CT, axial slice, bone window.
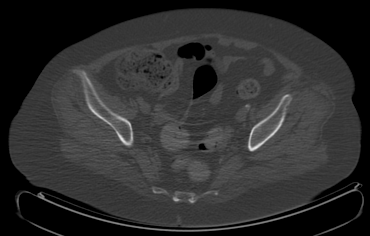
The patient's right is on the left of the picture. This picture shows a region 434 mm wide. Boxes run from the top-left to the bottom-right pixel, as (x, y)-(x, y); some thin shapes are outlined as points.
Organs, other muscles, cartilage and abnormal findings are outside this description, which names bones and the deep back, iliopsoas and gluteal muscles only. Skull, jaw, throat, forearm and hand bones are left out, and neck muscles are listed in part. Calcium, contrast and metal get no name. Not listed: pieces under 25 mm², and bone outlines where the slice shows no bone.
Pelvic level.
Anatomy:
- Left ilium: outline (288, 94) (291, 95) (291, 100) (280, 127) (264, 143) (250, 151) (248, 139) (252, 128) (267, 117)
- Right ilium: outline (77, 68) (85, 73) (98, 97) (130, 123) (130, 146) (123, 144) (114, 129) (89, 109) (81, 80) (73, 72)
- Sacrum: (172, 191)-(199, 202) and (152, 187)-(166, 193) and (201, 191)-(217, 195)
- Left gluteus maximus: outline (317, 151) (322, 152) (322, 161) (306, 172) (265, 183) (235, 198) (224, 196) (229, 184) (252, 166)
- Right gluteus maximus: outline (63, 139) (116, 156) (132, 165) (144, 178) (148, 191) (140, 193) (121, 181) (69, 159) (61, 150) (60, 143)
- Left gluteus medius: outline (316, 97) (325, 102) (326, 108) (318, 123) (316, 140) (310, 152) (295, 157) (259, 158) (301, 122) (305, 108)
- Right gluteus medius: outline (59, 91) (63, 91) (72, 106) (105, 133) (118, 149) (85, 143) (69, 136) (57, 115) (55, 98)
- Left gluteus minimus: outline (300, 95) (309, 95) (312, 99) (292, 128) (269, 143) (269, 139) (288, 117) (292, 101)
- Right gluteus minimus: outline (73, 79) (79, 86) (83, 100) (109, 126) (112, 134) (78, 108) (69, 93) (69, 84)
- Left iliopsoas: outline (288, 84) (291, 85) (290, 91) (276, 106) (263, 118) (253, 121) (250, 111) (260, 107)
- Right iliopsoas: (95, 84)-(136, 118)